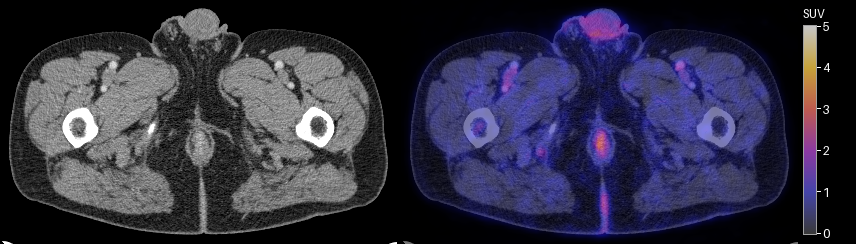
PET/CT with FDG, axial view; left: CT; right: fused PET/CT.
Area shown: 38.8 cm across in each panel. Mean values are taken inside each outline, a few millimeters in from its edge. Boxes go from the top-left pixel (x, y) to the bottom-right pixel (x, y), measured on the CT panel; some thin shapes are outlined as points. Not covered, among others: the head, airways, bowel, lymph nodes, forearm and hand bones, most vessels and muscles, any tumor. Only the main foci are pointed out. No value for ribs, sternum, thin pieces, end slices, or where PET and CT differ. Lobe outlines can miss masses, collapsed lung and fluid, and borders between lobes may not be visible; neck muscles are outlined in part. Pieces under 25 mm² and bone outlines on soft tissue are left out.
Level of the upper thighs, below the pelvic bones.
Outlined structures:
Left gluteus maximus: (237, 164) to (351, 211); mean SUV 0.5
Right gluteus maximus: (53, 160) to (169, 211); mean SUV 0.6
Right ischium: (149, 124) to (154, 133)
Left femur: (295, 107) to (333, 146); mean SUV 0.7
Right femur: (62, 107) to (98, 147); mean SUV 0.8